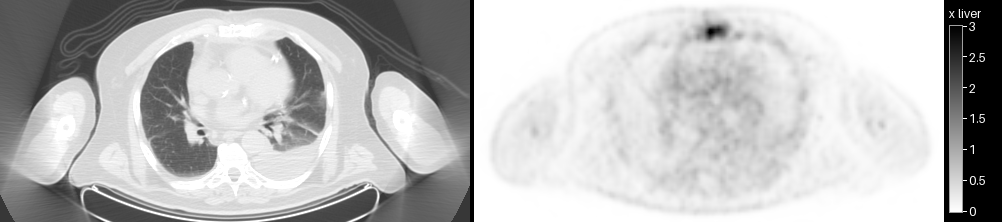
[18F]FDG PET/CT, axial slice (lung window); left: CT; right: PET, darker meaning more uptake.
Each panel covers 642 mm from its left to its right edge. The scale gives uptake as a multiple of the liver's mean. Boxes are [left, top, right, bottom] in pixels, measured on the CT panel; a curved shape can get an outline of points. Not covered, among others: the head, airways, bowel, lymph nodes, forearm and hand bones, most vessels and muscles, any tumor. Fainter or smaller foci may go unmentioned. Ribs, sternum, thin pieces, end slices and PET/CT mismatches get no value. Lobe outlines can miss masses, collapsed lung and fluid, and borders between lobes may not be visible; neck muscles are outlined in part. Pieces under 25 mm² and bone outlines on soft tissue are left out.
Chest.
Left lower lobe: [290, 115, 323, 137]. Right lower lobe, [149, 128, 217, 178], mean uptake 0.3 times the liver's. Right middle lobe, [140, 49, 191, 138], mean uptake 0.3 times the liver's. Left upper lobe, [277, 39, 325, 120], mean uptake 0.3 times the liver's. Right upper lobe: outline 186,43 190,45 190,49 181,49 168,58 157,61 167,52. Myocardium, [244, 65, 288, 105], mean uptake 0.8 times the liver's. Left atrium at [216, 100, 241, 122]. Right atrium [187, 60, 206, 92]: mean uptake 0.7 times the liver's. Right ventricle, [224, 47, 267, 82], mean uptake 0.6 times the liver's. Aorta, [202, 70, 228, 95] and [241, 130, 265, 153], mean uptake 0.7 times the liver's. Left deep back muscles [239, 185, 266, 198]: mean uptake 0.4 times the liver's. The right deep back muscles are at [202, 185, 231, 198], mean uptake 0.4 times the liver's. Left humerus [393, 110, 410, 130]: mean uptake 0.3 times the liver's. The right humerus is at [57, 116, 75, 136], mean uptake 0.4 times the liver's. The sternum is at [220, 24, 251, 37]. Vertebrae (parts of two levels) at [224, 144, 246, 163] and outline 224,158 228,162 242,163 244,173 259,186 254,187 243,180 239,182 241,172 238,167 232,165 226,171 229,181 210,187 209,185 224,171 225,164 222,161 and [231, 184, 238, 194]. The right ribs are at [155, 49, 165, 58] and [134, 92, 139, 124] and [141, 145, 156, 170] and outline 218,163 222,167 221,172 202,187 179,188 172,185 178,182 200,180 209,175 218,166. Left ribs: [301, 42, 320, 60] and [327, 84, 332, 106] and [320, 127, 330, 154] and outline 248,164 264,178 276,182 294,180 305,174 307,176 295,186 269,187 247,173.
There is a focus of increased uptake at the edge of the sternum (peak over 3 x liver, where the scale ends), at [231, 27, 248, 39].